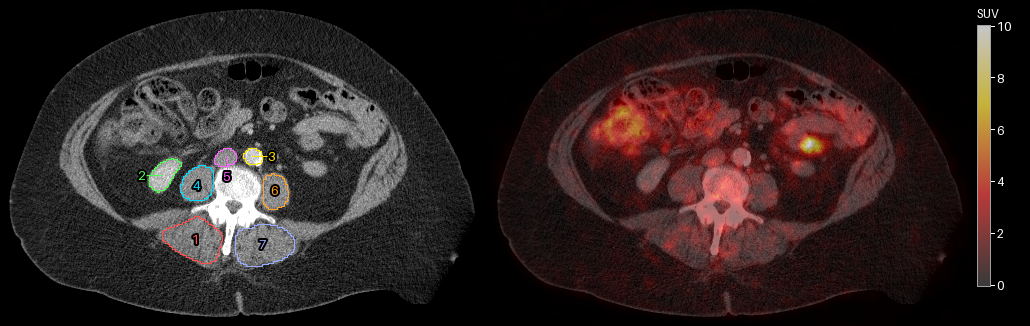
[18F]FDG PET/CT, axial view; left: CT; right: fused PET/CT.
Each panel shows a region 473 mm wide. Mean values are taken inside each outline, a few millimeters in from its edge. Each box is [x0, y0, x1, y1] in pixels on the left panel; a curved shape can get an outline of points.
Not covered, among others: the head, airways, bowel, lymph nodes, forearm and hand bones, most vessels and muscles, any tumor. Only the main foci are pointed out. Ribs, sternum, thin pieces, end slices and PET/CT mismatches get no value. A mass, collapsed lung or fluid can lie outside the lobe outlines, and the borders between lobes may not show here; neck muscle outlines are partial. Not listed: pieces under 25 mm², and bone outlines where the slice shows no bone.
The slice passes through the abdomen.
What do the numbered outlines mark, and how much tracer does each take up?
1: right deep back muscles, SUVmean about 1.3
2: right kidney
3: aorta, SUVmean about 2.1
4: right psoas, SUVmean about 1.4
5: inferior vena cava, SUVmean about 2.4
6: left psoas, SUVmean about 1.3
7: left deep back muscles, SUVmean about 1.1
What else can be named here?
Liver: [98, 125, 110, 146]
Vertebrae (parts of two levels): outline 228,168 250,171 259,182 254,209 274,221 257,217 246,224 245,216 238,215 230,239 230,251 223,254 226,213 218,215 214,221 208,210 192,212 192,208 215,200 215,179 and [220, 215, 224, 221] and [238, 216, 244, 224]; SUVmean about 2.8
There is also increased uptake at [312, 136, 334, 153], [140, 116, 155, 135] and [127, 106, 143, 124] (highest among them: peak over SUV 10, where the scale ends), outside the named organs. Uptake is also increased at [117, 119, 124, 137] (peak SUV 5.8 in this picture).